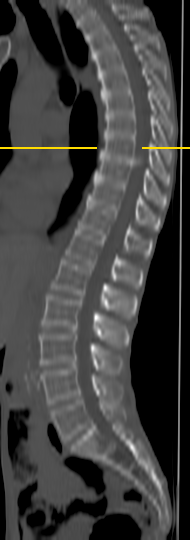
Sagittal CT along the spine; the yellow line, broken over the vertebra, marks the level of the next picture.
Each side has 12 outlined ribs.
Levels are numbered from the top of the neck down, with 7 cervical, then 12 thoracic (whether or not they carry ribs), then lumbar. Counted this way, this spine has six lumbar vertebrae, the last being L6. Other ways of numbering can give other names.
Level: T9.
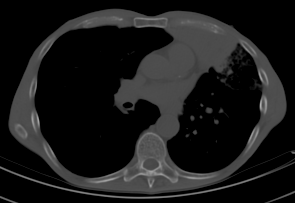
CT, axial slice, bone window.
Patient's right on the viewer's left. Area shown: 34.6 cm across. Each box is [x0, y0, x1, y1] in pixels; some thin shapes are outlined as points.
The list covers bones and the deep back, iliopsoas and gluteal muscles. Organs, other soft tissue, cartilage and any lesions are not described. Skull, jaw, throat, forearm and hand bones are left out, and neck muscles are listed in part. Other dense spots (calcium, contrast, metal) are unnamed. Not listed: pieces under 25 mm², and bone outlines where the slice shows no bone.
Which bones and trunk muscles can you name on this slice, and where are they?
The part of T8 is at [147, 176, 153, 186]. T9: [124, 132, 177, 182]. Left rib 4 at [215, 28, 222, 32]. The left rib 5 is at [241, 41, 256, 57]. Left rib 6: [259, 70, 268, 85]. Left rib 7: [259, 97, 266, 114]. Left rib 8 at [246, 127, 258, 152]. Left rib 9 at [172, 166, 213, 179]. Right rib 5: [39, 41, 52, 57]. Right rib 6 at [30, 79, 36, 98]. Right rib 7 at [32, 113, 39, 132]. The right rib 8 is at [44, 144, 58, 166]. Right rib 9 at [90, 168, 128, 182]. Sternum: [133, 17, 167, 27]. The right scapula is at [15, 124, 27, 138]. Left paraspinal muscles: [154, 179, 188, 189]. The right paraspinal muscles are at [117, 178, 146, 190].